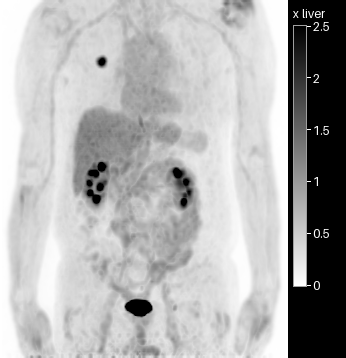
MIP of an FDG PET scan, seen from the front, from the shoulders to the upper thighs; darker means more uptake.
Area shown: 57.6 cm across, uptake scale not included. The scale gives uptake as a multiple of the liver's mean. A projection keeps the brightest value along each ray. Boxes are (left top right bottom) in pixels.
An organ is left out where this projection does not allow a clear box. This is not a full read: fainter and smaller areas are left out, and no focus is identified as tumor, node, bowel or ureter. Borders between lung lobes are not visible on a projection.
[{"structure": "liver", "location": "(70 105 162 198)", "uptake": "projected value about 1.1 x the liver's mean"}, {"structure": "right kidney", "location": "(79 157 110 210)", "uptake": "peak over 2.5 x liver, where the scale ends"}, {"structure": "left kidney", "location": "(160 167 195 215)", "uptake": "peak over 2.5 x liver, where the scale ends"}, {"structure": "urinary bladder", "location": "(122 297 155 318)", "uptake": "peak over 2.5 x liver, where the scale ends"}]
Focal uptake in the right lung field, in or next to the right upper lobe, at (96 58 105 67): peak over 2.5 x liver, where the scale ends.